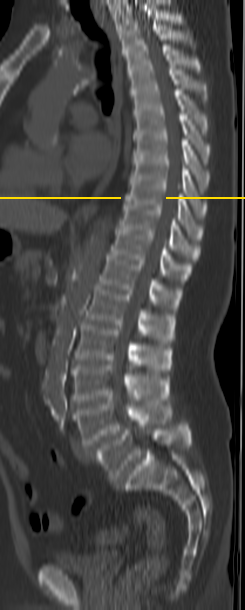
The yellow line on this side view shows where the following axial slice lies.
The line crosses the T9 vertebral body.
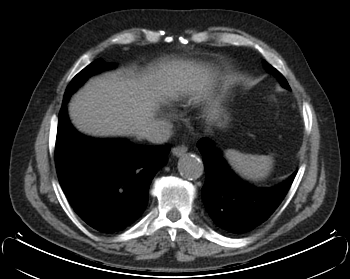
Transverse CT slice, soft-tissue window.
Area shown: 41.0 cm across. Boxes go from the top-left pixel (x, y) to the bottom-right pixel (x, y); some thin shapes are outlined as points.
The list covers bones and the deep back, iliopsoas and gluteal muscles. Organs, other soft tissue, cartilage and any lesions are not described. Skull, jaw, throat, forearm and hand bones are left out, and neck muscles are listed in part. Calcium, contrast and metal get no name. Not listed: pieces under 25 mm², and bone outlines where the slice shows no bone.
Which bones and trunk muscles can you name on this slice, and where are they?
On this slice:
- Part of T8: (168, 229) to (175, 239)
- T9 vertebra: (145, 178) to (200, 237)
- Left 6th rib: (275, 61) to (285, 74)
- Left 7th rib: (303, 104) to (311, 132)
- Left 8th rib: (279, 166) to (303, 213)
- Left 9th rib: (205, 231) to (246, 246)
- Right 6th rib: (67, 60) to (87, 80)
- Right 7th rib: (49, 116) to (56, 153)
- Right 8th rib: outline (53, 184) (58, 185) (73, 216) (92, 237) (82, 231) (68, 216) (58, 199)
- Right 9th rib: outline (155, 211) (156, 213) (141, 234) (127, 239) (115, 240)
- Left deep back muscles: (177, 232) to (215, 255)
- Right deep back muscles: (128, 230) to (168, 252)